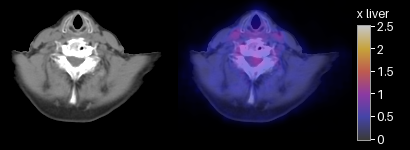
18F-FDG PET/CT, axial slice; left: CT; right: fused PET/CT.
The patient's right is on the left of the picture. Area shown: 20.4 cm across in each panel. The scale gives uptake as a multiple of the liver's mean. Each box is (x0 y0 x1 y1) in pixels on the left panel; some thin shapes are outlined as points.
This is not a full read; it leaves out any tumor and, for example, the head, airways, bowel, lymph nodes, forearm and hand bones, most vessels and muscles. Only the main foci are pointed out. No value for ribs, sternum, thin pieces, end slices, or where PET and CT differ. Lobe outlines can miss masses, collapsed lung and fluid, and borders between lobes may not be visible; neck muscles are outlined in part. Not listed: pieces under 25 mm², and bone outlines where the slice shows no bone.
Level of the lower cervical spine.
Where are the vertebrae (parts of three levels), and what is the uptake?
At (55 39 97 56) and (51 53 99 79) and (70 90 75 103); mean uptake 0.7 times the liver's.
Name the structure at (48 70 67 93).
Right deep back muscles (part), mean uptake 0.5 times the liver's.
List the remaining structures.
Left deep back muscles (part): (79 76 99 97); mean uptake 0.5 times the liver's